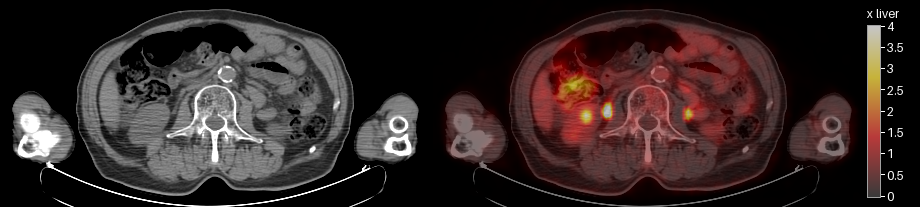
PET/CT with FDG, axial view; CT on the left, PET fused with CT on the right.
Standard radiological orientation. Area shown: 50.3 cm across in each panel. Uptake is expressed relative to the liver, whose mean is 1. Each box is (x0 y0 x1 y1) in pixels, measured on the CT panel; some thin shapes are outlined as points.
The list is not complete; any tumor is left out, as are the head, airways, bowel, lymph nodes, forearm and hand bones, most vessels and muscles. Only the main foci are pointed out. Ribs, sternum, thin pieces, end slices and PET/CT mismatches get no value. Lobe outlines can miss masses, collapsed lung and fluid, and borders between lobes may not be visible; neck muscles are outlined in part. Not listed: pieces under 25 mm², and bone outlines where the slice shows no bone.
Abdomen.
On this slice:
- Left kidney: (267 124 280 134)
- Right kidney: (129 103 169 143); mean uptake 1.6 times the liver's
- Liver: (99 71 119 129); mean uptake on this slice 1.0 times the whole liver's mean
- Aorta: (219 66 235 80); mean uptake 0.9 times the liver's
- Inferior vena cava: (182 79 201 93)
- Left deep back muscles: (220 143 276 179); mean uptake 0.3 times the liver's
- Right deep back muscles: (152 140 209 179); mean uptake 0.4 times the liver's
- Left psoas: (239 99 252 129)
- Right psoas: (176 101 189 125)
- Right humerus: (45 133 58 149)
- Vertebra: outline 211,85 228,89 235,101 237,125 247,134 261,140 234,140 221,130 216,138 216,161 212,160 213,144 209,130 203,129 190,136 167,136 192,122 198,92; mean uptake 0.8 times the liver's
- Left ribs: (334 102 339 109) and (310 147 315 152)
Increased uptake in or close to the right kidney lies at (147 109 158 123) and (169 102 178 118); highest among them: peak over 4 x liver, where the scale ends.
Further areas of uptake in the abdomen or pelvis: (128 77 159 96) and (252 108 259 119); brightest of these: peak uptake 3.5 times the liver's mean.